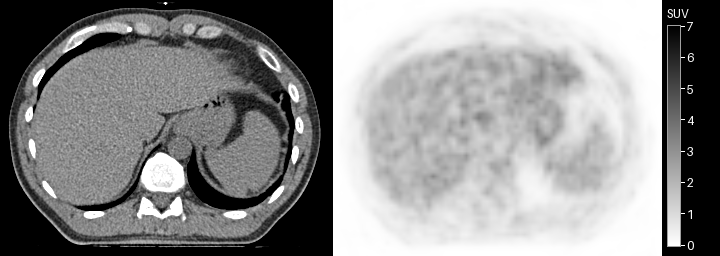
PET/CT with FDG, transverse slice; left: CT; right: PET, darker meaning more uptake.
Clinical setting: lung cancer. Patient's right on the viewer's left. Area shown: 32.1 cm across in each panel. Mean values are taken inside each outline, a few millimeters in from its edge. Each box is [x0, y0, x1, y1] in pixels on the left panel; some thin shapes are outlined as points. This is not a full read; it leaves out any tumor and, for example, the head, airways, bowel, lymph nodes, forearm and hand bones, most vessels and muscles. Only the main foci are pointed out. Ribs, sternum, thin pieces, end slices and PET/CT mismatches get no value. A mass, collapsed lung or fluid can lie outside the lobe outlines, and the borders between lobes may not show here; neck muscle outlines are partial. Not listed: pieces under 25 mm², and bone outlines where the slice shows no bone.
Lower chest and upper abdomen.
[{"structure": "liver", "location": "[34, 44, 231, 205]", "uptake": "SUVmean 2.1"}, {"structure": "left lower lobe", "location": "outline 192,153 202,179 217,192 231,198 254,198 271,187 280,176 280,182 254,205 220,208 204,202 192,188 187,175 and [283, 95, 293, 142] and [284, 144, 290, 168]"}, {"structure": "right lower lobe", "location": "[38, 53, 74, 91] and [84, 186, 134, 209]"}, {"structure": "right middle lobe", "location": "outline 100,33 119,35 113,40 92,46 77,54 67,54 86,39"}, {"structure": "spleen", "location": "[204, 110, 279, 195]", "uptake": "SUVmean 1.8"}, {"structure": "stomach", "location": "[175, 93, 233, 146]", "uptake": "SUVmean 2.4"}, {"structure": "aorta", "location": "[167, 136, 191, 159]", "uptake": "SUVmean 1.7"}, {"structure": "inferior vena cava", "location": "[143, 127, 153, 139]"}, {"structure": "left deep back muscles", "location": "[167, 212, 246, 234]", "uptake": "SUVmean 0.8"}, {"structure": "right deep back muscles", "location": "[86, 207, 156, 232]", "uptake": "SUVmean 0.8"}, {"structure": "vertebrae (parts of two levels)", "location": "[142, 154, 183, 190] and [138, 197, 151, 217] and [170, 197, 184, 219] and [142, 208, 180, 217]"}, {"structure": "right ribs", "location": "[63, 29, 88, 52] and [34, 70, 43, 86] and [26, 107, 31, 122] and [29, 140, 34, 157] and [43, 181, 56, 197] and [84, 212, 103, 217]"}, {"structure": "left ribs", "location": "[261, 50, 280, 71] and [289, 86, 297, 102] and [295, 118, 302, 132] and [292, 147, 297, 163] and [268, 187, 282, 203] and [223, 212, 245, 217]"}]